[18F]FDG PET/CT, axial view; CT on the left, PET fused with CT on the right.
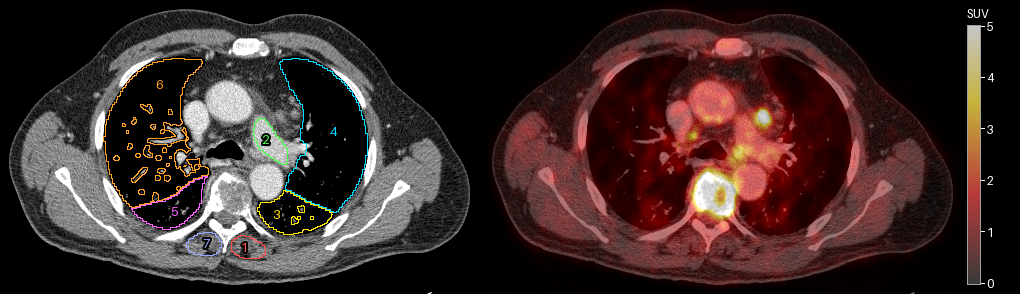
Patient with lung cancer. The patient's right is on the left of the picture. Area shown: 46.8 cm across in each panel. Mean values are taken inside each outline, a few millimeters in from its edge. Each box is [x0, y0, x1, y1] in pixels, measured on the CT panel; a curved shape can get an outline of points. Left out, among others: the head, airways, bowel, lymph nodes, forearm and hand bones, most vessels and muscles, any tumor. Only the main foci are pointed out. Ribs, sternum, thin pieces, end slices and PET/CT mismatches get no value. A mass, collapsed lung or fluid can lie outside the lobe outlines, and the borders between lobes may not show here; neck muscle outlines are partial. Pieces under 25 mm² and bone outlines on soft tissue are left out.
Thoracic level.
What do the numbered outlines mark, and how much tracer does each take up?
1: left deep back muscles, SUVmean 0.7
2: pulmonary artery, SUVmean 2.0
3: left lower lobe, SUVmean 1.0
4: left upper lobe, SUVmean 0.7
5: right lower lobe, SUVmean 1.0
6: right upper lobe, SUVmean 0.5
7: right deep back muscles, SUVmean 1.0
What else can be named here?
Aorta: [209, 81, 252, 121] and [249, 164, 282, 200]; SUVmean 1.7
Left scapula: outline 398,181 407,184 408,188 390,199 372,223 358,233 344,238 333,249 326,248 341,237 365,226 380,211
Right scapula: outline 60,168 68,171 74,192 89,212 105,225 113,228 123,241 81,207 69,188 56,176 55,172
Sternum: [233, 38, 261, 55]
Vertebrae (parts of two levels): [209, 173, 248, 215] and [211, 220, 220, 226] and [234, 221, 243, 226] and [209, 223, 246, 249]; overlapped by the focus
Right ribs: [119, 61, 148, 86] and [96, 113, 104, 149] and [105, 181, 124, 215] and outline 206,207 210,210 210,214 183,237 170,240 157,238 189,226 203,214
Left ribs: [336, 71, 365, 107] and [363, 141, 375, 184] and [245, 211, 273, 240] and [323, 215, 345, 235]
Focal uptake at the edge of the spine, at [209, 169, 253, 217]: peak above SUV 5, the top of the scale. There is a focus of increased uptake in the chest, left of the midline (peak above SUV 5, the top of the scale), at [272, 109, 287, 126]. Focal uptake in the chest, right of the midline, at [207, 133, 212, 138]: peak SUV 3.6 in this picture.